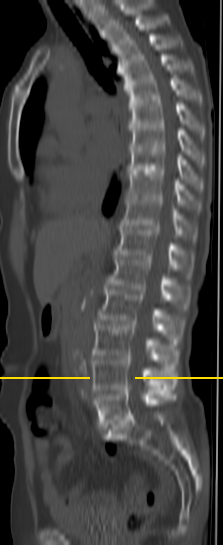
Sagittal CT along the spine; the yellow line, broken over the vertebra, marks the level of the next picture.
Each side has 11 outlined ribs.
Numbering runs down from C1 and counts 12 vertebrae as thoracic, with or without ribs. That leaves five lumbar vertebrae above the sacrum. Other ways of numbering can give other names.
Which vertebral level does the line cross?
The slice is at L4.
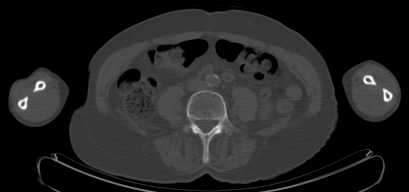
CT, axial slice, bone window.
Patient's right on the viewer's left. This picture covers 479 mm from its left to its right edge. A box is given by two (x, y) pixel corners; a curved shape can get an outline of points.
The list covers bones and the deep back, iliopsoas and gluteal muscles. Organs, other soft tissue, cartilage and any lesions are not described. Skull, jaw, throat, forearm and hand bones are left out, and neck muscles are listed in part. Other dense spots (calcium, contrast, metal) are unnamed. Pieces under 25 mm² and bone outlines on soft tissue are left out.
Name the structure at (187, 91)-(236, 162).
L4 vertebra.
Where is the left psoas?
At (232, 88)-(255, 121).
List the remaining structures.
Right deep back muscles: (155, 135)-(200, 170)
Left deep back muscles: (212, 136)-(253, 169)
Right psoas: (158, 87)-(181, 122)